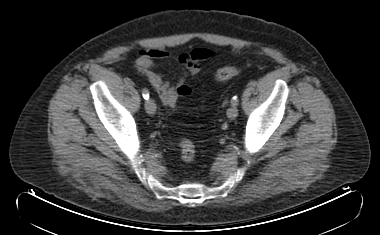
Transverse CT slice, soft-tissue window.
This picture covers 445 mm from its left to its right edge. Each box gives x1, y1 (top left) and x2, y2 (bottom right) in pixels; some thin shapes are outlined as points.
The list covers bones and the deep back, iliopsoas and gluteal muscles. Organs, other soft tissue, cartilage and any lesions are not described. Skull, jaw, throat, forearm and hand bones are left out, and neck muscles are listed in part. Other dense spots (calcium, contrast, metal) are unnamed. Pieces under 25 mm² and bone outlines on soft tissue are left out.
Pelvic level.
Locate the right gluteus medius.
At x1=50 y1=88 x2=90 y2=144.
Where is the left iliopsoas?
At x1=241 y1=66 x2=289 y2=112.
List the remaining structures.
Right gluteus maximus: x1=52 y1=137 x2=156 y2=209
Right gluteus minimus: outline 76,82 81,82 85,87 93,112 112,137 114,144 97,136 79,113 74,93
Sacrum: x1=148 y1=175 x2=234 y2=202
Left gluteus minimus: outline 298,86 308,90 300,115 278,139 272,141 273,134 288,112 292,92
Left gluteus medius: x1=268 y1=90 x2=331 y2=156
Left gluteus maximus: x1=230 y1=146 x2=328 y2=204
Right iliopsoas: x1=89 y1=67 x2=138 y2=111
Left ilium: x1=246 y1=80 x2=287 y2=152 and x1=235 y1=170 x2=243 y2=180
Right ilium: outline 95,82 102,82 110,95 131,116 138,143 136,154 140,161 139,166 145,173 144,177 137,175 128,156 101,121 90,89